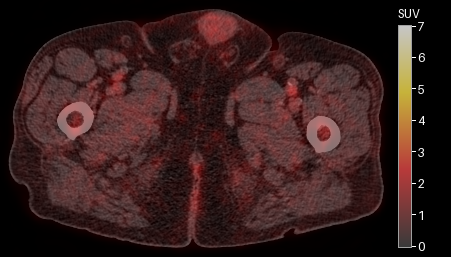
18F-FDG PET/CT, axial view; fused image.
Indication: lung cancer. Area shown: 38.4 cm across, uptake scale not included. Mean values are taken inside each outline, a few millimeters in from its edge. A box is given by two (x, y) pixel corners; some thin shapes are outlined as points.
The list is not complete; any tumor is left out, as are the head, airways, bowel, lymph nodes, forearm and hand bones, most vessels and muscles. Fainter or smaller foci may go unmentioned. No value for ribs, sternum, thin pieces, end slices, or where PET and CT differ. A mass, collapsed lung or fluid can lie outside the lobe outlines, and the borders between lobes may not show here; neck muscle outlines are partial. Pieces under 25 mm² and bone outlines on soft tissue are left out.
Upper thighs.
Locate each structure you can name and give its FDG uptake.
[{"structure": "left gluteus maximus", "location": "(255, 169)-(343, 224)", "uptake": "mean SUV 0.7"}, {"structure": "right gluteus maximus", "location": "(47, 158)-(139, 224)", "uptake": "mean SUV 0.7"}, {"structure": "left femur", "location": "(307, 116)-(340, 152)", "uptake": "mean SUV 1.1"}, {"structure": "right femur", "location": "(57, 101)-(93, 139)", "uptake": "mean SUV 1.1"}]